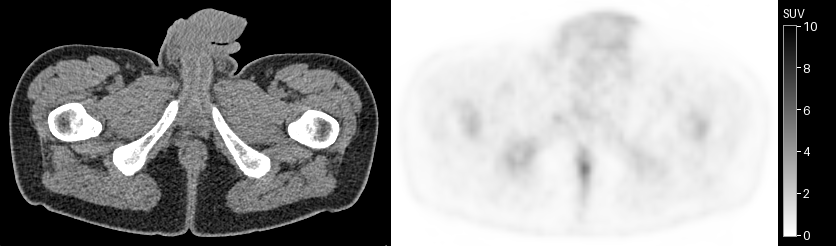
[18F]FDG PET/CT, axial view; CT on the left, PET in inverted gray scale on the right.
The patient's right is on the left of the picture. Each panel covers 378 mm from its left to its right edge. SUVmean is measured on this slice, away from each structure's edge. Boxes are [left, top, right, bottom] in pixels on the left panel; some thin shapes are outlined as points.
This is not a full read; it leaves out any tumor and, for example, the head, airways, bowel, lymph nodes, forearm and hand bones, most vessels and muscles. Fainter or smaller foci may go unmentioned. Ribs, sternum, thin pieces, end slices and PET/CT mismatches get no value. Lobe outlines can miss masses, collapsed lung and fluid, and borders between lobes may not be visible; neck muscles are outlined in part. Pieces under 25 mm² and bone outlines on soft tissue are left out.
Pelvis.
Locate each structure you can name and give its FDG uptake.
[{"structure": "left gluteus maximus", "location": "[229, 158, 333, 211]", "uptake": "SUVmean 0.7"}, {"structure": "right gluteus maximus", "location": "[46, 148, 157, 207]", "uptake": "SUVmean 0.6"}, {"structure": "left inferior pubic (ischiopubic) ramus and ischium", "location": "outline 212,108 217,109 241,142 268,158 270,167 259,178 241,170 215,125", "uptake": "SUVmean 1.5"}, {"structure": "right inferior pubic (ischiopubic) ramus and ischium", "location": "outline 172,102 177,103 176,113 148,149 144,164 131,174 123,173 115,165 115,149 144,137 157,125", "uptake": "SUVmean 2.0"}, {"structure": "left femur", "location": "[289, 110, 338, 148]", "uptake": "SUVmean 1.3"}, {"structure": "right femur", "location": "[48, 103, 100, 141]", "uptake": "SUVmean 1.3"}]
Further areas of uptake in the abdomen or pelvis: [190, 163, 197, 174]; peak SUV 5.2 in this picture.